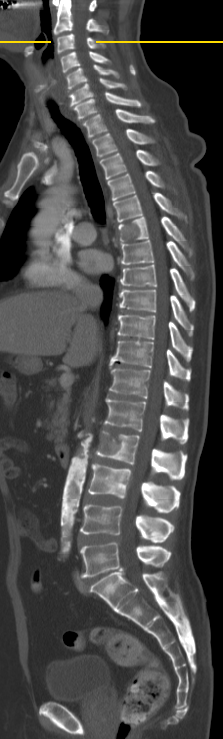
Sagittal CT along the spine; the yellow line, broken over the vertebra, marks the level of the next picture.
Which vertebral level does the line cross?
The line runs through the body of C3.
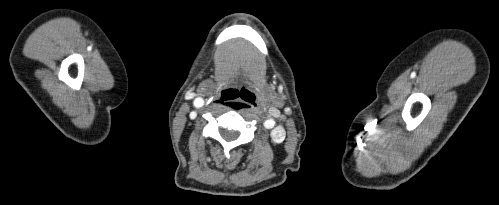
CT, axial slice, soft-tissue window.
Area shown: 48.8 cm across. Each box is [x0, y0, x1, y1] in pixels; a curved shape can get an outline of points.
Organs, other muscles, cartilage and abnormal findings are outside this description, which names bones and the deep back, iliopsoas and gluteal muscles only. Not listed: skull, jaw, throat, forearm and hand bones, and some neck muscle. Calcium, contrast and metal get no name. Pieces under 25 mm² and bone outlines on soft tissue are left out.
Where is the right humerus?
At [59, 53, 83, 90].
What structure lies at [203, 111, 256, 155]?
C3.
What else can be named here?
Left humerus: [402, 92, 430, 131]